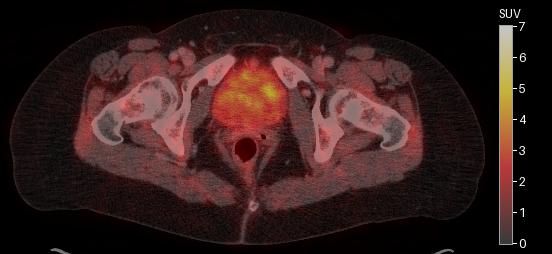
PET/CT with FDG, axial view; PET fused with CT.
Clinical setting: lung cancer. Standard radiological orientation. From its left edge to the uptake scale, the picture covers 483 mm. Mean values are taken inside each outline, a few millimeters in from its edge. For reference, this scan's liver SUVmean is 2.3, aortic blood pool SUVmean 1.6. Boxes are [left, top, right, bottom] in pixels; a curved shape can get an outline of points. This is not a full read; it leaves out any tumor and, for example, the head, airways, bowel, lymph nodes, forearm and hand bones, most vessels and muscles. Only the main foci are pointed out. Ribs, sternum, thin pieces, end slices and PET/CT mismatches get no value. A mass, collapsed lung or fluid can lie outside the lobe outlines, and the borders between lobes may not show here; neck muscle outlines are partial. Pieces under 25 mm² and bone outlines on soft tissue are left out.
Pelvic level.
Bladder, [214, 64, 285, 124], SUV up to 5.2 here. The left femoral artery is at [324, 56, 333, 67]. The right femoral artery is at [170, 47, 184, 59]. The left femoral vein is at [312, 58, 324, 71]. Right femoral vein at [182, 52, 194, 64]. The left gluteus maximus is at [266, 147, 417, 209], mean SUV 0.8. The right gluteus maximus is at [81, 141, 230, 203], mean SUV 0.8. Left iliopsoas muscle [337, 62, 377, 95]: mean SUV 1.1. Right iliopsoas muscle, [134, 53, 170, 72], mean SUV 1.1. Left acetabulum and ischium [312, 92, 342, 161]: mean SUV 1.4. Left superior pubic ramus, [271, 56, 308, 88], mean SUV 1.4. Right acetabulum, superior pubic ramus and ischium, outline 225,55 233,56 234,63 224,77 214,85 200,80 191,90 190,109 182,130 184,152 175,154 152,128 152,122 180,108 183,103 181,84 186,78, mean SUV 1.4. Coccyx or lowest sacrum: [249, 201, 256, 211]. Left femur, [329, 89, 410, 151], mean SUV 0.8. Right femur [91, 76, 177, 145]: mean SUV 0.9.
Increased uptake in or close to the bladder lies at [263, 85, 275, 97]; SUV up to 5.2 here.